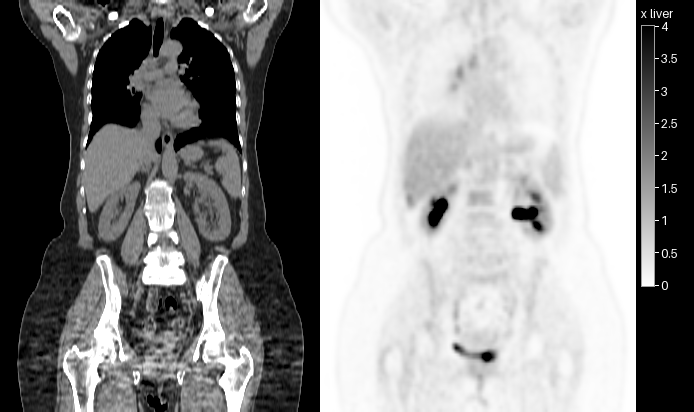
[18F]FDG PET/CT, coronal view; left: CT; right: PET, darker meaning more uptake.
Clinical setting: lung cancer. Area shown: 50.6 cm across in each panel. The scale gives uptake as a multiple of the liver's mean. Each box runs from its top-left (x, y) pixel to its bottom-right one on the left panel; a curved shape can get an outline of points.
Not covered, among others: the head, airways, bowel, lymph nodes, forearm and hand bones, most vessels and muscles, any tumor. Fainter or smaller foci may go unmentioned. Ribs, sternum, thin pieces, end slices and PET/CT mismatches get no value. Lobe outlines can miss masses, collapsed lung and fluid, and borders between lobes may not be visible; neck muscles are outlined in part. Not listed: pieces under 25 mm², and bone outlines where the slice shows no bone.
The plane lies in the middle of the trunk.
On this slice:
- Left adrenal: (185, 162) to (190, 164)
- Right adrenal: (139, 165) to (149, 171)
- Left kidney: (183, 172) to (230, 239) and (193, 203) to (199, 214); about 1.6 x liver
- Right kidney: (98, 181) to (140, 239)
- Liver: (85, 125) to (146, 211) and (153, 150) to (157, 158); mean uptake on this slice 1.1 times the whole liver's mean
- Lower lobe of the left lung: (174, 91) to (239, 149); about 0.2 x liver
- Lower lobe of the right lung: outline (139, 106) (138, 121) (135, 122) (133, 127) (128, 127) (127, 124) (115, 124) (114, 121) (107, 121) (106, 124) (102, 124) (101, 127) (94, 131) (87, 143) (93, 115) (98, 115) (103, 109) (138, 109) and (156, 140) to (161, 152); about 0.5 x liver
- Middle lobe of the right lung: (92, 81) to (141, 114); about 0.3 x liver
- Upper lobe of the left lung: (171, 19) to (235, 99); about 0.2 x liver
- Upper lobe of the right lung: (92, 19) to (150, 93); about 0.2 x liver
- Pancreas: (206, 169) to (212, 174)
- Spleen: (207, 137) to (239, 196) and (199, 140) to (204, 146); about 0.8 x liver
- Stomach with its contents: (180, 147) to (202, 161); about 0.7 x liver
- Heart muscle: (174, 100) to (199, 130)
- Left atrium: (149, 81) to (186, 121); about 0.8 x liver
- Right atrium: (142, 103) to (157, 121); about 0.8 x liver
- Left ventricle: (177, 103) to (189, 121)
- Aorta: (162, 147) to (176, 180) and (162, 41) to (182, 55); about 0.7 x liver
- IVC: (141, 119) to (160, 164); about 0.8 x liver
- Pulmonary artery: (143, 62) to (176, 80); about 0.7 x liver
- Left gluteus maximus: (249, 315) to (259, 352)
- Left gluteus medius: (220, 265) to (250, 345); about 0.3 x liver
- Right gluteus medius: (63, 265) to (100, 352); about 0.3 x liver
- Left gluteus minimus: (222, 318) to (234, 345)
- Right gluteus minimus: outline (100, 300) (103, 300) (103, 305) (98, 324) (86, 342) (76, 345) (82, 334) (87, 330) (89, 321); about 0.4 x liver
- Left psoas muscle: (175, 200) to (198, 258); about 0.3 x liver
- Right psoas muscle: (122, 206) to (144, 261); about 0.4 x liver
- Right iliacus muscle: (115, 272) to (119, 283)
- Left iliac bone and acetabulum: outline (218, 256) (226, 256) (227, 259) (216, 297) (217, 317) (224, 336) (219, 342) (208, 342) (207, 345) (201, 345) (198, 350) (197, 361) (194, 361) (193, 356) (204, 327) (200, 290) (202, 289) (202, 284) (205, 281) (207, 284) (210, 280) (212, 268); about 0.5 x liver
- Left ischiopubic ramus: (176, 371) to (184, 383)
- Left acetabulum: (202, 356) to (206, 361)
- Right iliac bone and acetabulum: (95, 256) to (124, 361); about 0.6 x liver
- Right ischiopubic ramus: (133, 371) to (139, 383)
- Sacrum: (142, 268) to (184, 283) and (196, 281) to (201, 289); about 0.7 x liver
- Left clavicle: (206, 9) to (212, 15)
- Right clavicle: (109, 12) to (116, 18)
- Left femur: (204, 340) to (253, 411); about 0.3 x liver
- Right femur: (63, 337) to (114, 411); about 0.4 x liver
- Left humerus: (243, 0) to (267, 24); about 0.5 x liver
- Right humerus: (54, 6) to (80, 40); about 0.5 x liver
- Vertebrae (parts of five levels): (151, 181) to (165, 186) and (144, 187) to (173, 208) and (146, 209) to (173, 230) and (169, 231) to (177, 242) and (147, 234) to (157, 246) and (157, 247) to (160, 249) and (144, 253) to (184, 267); about 1.0 x liver
- Right ribs: (119, 22) to (127, 27) and (103, 34) to (110, 40) and (94, 50) to (98, 55) and (89, 66) to (93, 74) and (88, 81) to (91, 90) and (87, 94) to (91, 102) and (89, 112) to (91, 124) and (84, 137) to (86, 146) and (81, 159) to (83, 168) and (81, 187) to (83, 196)
- Left ribs: (199, 22) to (206, 27) and (215, 34) to (220, 40) and (228, 47) to (232, 55) and (233, 62) to (237, 71) and (236, 81) to (239, 90) and (236, 97) to (239, 105) and (236, 112) to (239, 124) and (239, 137) to (242, 146) and (243, 162) to (246, 171) and (242, 187) to (244, 196)
On PET there is increased uptake at (191, 206) to (223, 230) and (210, 194) to (220, 202), in or next to the left kidney (brightest of these: peak above the display maximum of 4 x liver). Increased uptake in or close to the right kidney lies at (107, 197) to (127, 227); peak above the display maximum of 4 x liver.
There is a focus of increased uptake in the chest, right of the midline, next to the upper lobe of the right lung (up to 1.6 x liver), at (137, 69) to (141, 74).
There is increased uptake at (153, 350) to (174, 361) and (133, 343) to (148, 355) (brightest of these: peak above the display maximum of 4 x liver).